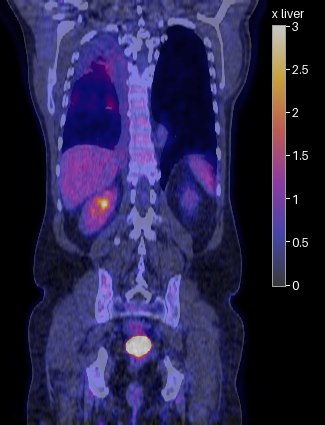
18F-FDG PET/CT, coronal view; fused image.
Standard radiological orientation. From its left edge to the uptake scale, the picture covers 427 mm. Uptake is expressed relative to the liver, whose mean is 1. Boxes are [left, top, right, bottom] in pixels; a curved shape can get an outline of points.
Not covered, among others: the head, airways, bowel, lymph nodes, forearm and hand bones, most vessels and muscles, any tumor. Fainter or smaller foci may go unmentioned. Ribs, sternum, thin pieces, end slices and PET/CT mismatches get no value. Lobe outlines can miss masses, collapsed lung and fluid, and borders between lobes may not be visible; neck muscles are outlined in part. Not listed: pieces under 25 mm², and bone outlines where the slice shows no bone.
The plane lies in the back part of the trunk.
[{"structure": "left kidney", "location": "[180, 187, 198, 211]"}, {"structure": "right kidney", "location": "[78, 191, 116, 233]", "uptake": "mean uptake 1.4 times the liver's"}, {"structure": "liver", "location": "[59, 147, 118, 211]", "uptake": "mean uptake on this slice 1.0 times the whole liver's mean"}, {"structure": "left lower lobe", "location": "[152, 41, 215, 186]", "uptake": "mean uptake 0.2 times the liver's"}, {"structure": "right lower lobe", "location": "[62, 62, 120, 149] and [98, 56, 102, 58]", "uptake": "mean uptake 0.6 times the liver's"}, {"structure": "left upper lobe", "location": "[166, 25, 204, 49]"}, {"structure": "spleen", "location": "[189, 156, 214, 196]"}, {"structure": "aorta", "location": "[156, 122, 168, 149]"}, {"structure": "left deep back muscles", "location": "[147, 234, 182, 283] and [144, 0, 162, 33]", "uptake": "mean uptake 0.3 times the liver's"}, {"structure": "right deep back muscles", "location": "[106, 241, 135, 286] and [118, 0, 137, 33]", "uptake": "mean uptake 0.3 times the liver's"}, {"structure": "left gluteus maximus", "location": "[188, 303, 221, 424]", "uptake": "mean uptake 0.3 times the liver's"}, {"structure": "right gluteus maximus", "location": "[48, 297, 79, 368] and [62, 397, 72, 424]", "uptake": "mean uptake 0.3 times the liver's"}, {"structure": "left gluteus medius", "location": "[180, 278, 199, 318]", "uptake": "mean uptake 0.2 times the liver's"}, {"structure": "right gluteus medius", "location": "[74, 269, 97, 321]", "uptake": "mean uptake 0.4 times the liver's"}, {"structure": "right psoas", "location": "[122, 203, 124, 211]"}, {"structure": "left ilium", "location": "[166, 275, 179, 327]", "uptake": "mean uptake 0.7 times the liver's"}, {"structure": "left hip bone", "location": "[161, 356, 182, 399]", "uptake": "mean uptake 0.5 times the liver's"}, {"structure": "right hip bone", "location": "[87, 347, 108, 396]", "uptake": "mean uptake 0.5 times the liver's"}, {"structure": "right ilium", "location": "[95, 269, 112, 321]", "uptake": "mean uptake 0.8 times the liver's"}, {"structure": "sacrum", "location": "[108, 287, 166, 321]", "uptake": "mean uptake 0.6 times the liver's"}, {"structure": "right clavicle", "location": "[64, 0, 86, 8]"}, {"structure": "right humerus", "location": "[45, 0, 57, 8]"}, {"structure": "left scapula", "location": "outline 223,0 234,0 234,2 229,3 218,25 223,56 223,86 220,86 222,80 222,50 219,37 216,28 209,24 208,21 201,21 198,16 203,16 204,19 213,19 216,12 219,11", "uptake": "mean uptake 0.3 times the liver's"}, {"structure": "right scapula", "location": "outline 57,12 64,12 66,19 71,19 72,22 75,22 75,27 71,27 61,37 55,66 55,83 51,91 53,111 48,111 48,78 56,55 58,22 54,16 57,15 and [77, 16, 80, 24]", "uptake": "mean uptake 0.4 times the liver's"}, {"structure": "vertebrae (parts of 17 levels)", "location": "[137, 6, 141, 11] and [139, 19, 144, 24] and [158, 22, 162, 27] and [137, 28, 149, 40] and [125, 34, 141, 49] and [146, 37, 159, 46] and [133, 50, 136, 58] and [148, 50, 152, 61] and [129, 66, 149, 83] and [128, 81, 146, 96] and [128, 97, 147, 111] and [129, 116, 150, 130] and [129, 131, 152, 149] and [129, 150, 155, 168] and [128, 169, 156, 183] and [131, 191, 135, 202] and [150, 191, 155, 202] and [127, 206, 161, 236] and [129, 231, 132, 236] and [152, 231, 155, 240] and [114, 237, 119, 243] and [138, 237, 144, 252] and [138, 256, 144, 271] and [136, 272, 146, 286]", "uptake": "mean uptake 0.8 times the liver's"}, {"structure": "right ribs", "location": "[108, 25, 117, 30] and [81, 31, 93, 43] and [118, 34, 123, 43] and [125, 47, 130, 55] and [72, 53, 77, 61] and [128, 62, 131, 71] and [67, 69, 72, 77] and [64, 81, 69, 90] and [62, 97, 66, 105] and [61, 116, 64, 127] and [58, 137, 61, 149] and [56, 166, 58, 174] and [57, 200, 60, 208]"}, {"structure": "left ribs", "location": "[168, 19, 194, 27] and [161, 34, 166, 40] and [205, 37, 210, 46] and [153, 50, 158, 58] and [208, 53, 212, 61] and [150, 66, 154, 74] and [210, 69, 215, 77] and [150, 78, 152, 86] and [211, 84, 215, 93] and [213, 103, 217, 111] and [215, 122, 218, 133] and [216, 150, 220, 158] and [157, 172, 160, 180] and [217, 184, 220, 196]"}]
On PET there is increased uptake at [98, 200, 107, 208], in or next to the right kidney (peak above 3 times the liver's mean, the top of the scale).
There is increased uptake at [125, 337, 151, 355] (peak above 3 times the liver's mean, the top of the scale).